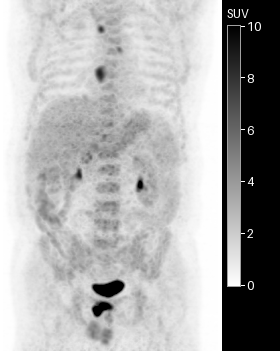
FDG PET maximum intensity projection (MIP), anterior view, shoulders to thighs, in inverted gray scale.
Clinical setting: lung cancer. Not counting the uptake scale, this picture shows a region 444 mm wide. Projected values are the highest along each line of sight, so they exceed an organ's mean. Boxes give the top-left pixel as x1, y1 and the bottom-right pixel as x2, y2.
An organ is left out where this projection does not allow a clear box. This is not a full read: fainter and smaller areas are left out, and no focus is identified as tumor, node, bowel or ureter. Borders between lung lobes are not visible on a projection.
Visible uptake, head to foot:
Liver: x1=23 y1=96 x2=136 y2=180; projected value about SUV 3.0
Stomach: x1=76 y1=110 x2=156 y2=171; peak SUV 6.3 in this picture
Spleen: x1=129 y1=110 x2=180 y2=176; projected value about SUV 2.5
Right kidney: x1=55 y1=142 x2=97 y2=197; peak SUV 8.9 in this picture
Left kidney: x1=127 y1=152 x2=161 y2=216; peak above SUV 10, the top of the scale
Urinary bladder: x1=89 y1=277 x2=125 y2=303; peak above SUV 10, the top of the scale
There is a focus of increased uptake in the chest, right of the midline (peak SUV 8.7 in this picture), at x1=94 y1=64 x2=113 y2=84. A focus of increased uptake lies in the chest, right of the midline, at x1=96 y1=23 x2=106 y2=34; peak SUV 8.0 in this picture. Focal uptake in the chest, near the midline, at x1=114 y1=46 x2=121 y2=54: peak SUV 5.9 in this picture. There is a focus of increased uptake in the region below the hip bones, near the midline (peak SUV 5.4 in this picture), at x1=99 y1=328 x2=111 y2=344. Focal uptake in the region below the hip bones, right of the midline, at x1=87 y1=322 x2=99 y2=339: peak SUV 5.3 in this picture. There is a focus of increased uptake over the right lower lobe (peak SUV 3.5 in this picture), at x1=83 y1=96 x2=88 y2=101.
Further areas of uptake project over the abdomen or pelvis at x1=91 y1=299 x2=114 y2=323, x1=37 y1=199 x2=59 y2=224 and x1=38 y1=172 x2=46 y2=180; highest among them: peak above SUV 10, the top of the scale.